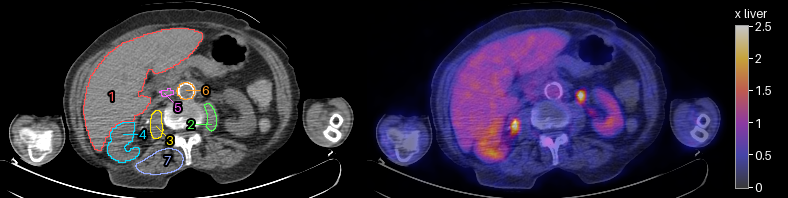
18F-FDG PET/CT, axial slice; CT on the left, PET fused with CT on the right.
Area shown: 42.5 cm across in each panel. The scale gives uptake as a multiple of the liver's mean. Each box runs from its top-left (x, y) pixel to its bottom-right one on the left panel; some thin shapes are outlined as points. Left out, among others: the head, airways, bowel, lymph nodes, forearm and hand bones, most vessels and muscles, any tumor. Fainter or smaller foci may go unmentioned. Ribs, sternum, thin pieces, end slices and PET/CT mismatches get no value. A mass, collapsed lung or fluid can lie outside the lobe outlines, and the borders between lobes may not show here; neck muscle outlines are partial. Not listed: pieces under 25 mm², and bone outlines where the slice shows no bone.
Abdominal level.
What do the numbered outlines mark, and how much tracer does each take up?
1: liver, here 1.0 times the whole liver's mean
2: left psoas
3: right psoas
4: right kidney, mean uptake 1.4 times the liver's
5: inferior vena cava
6: aorta, mean uptake 0.8 times the liver's
7: right deep back muscles, mean uptake 0.4 times the liver's
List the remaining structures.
Left kidney: (224, 88) to (256, 135); mean uptake 1.1 times the liver's
Pancreas: outline (188, 63) (194, 63) (188, 65) (191, 69) (183, 69) (174, 81) (162, 81) (172, 70) (178, 68) (181, 64)
Stomach: (195, 34) to (246, 76); mean uptake 0.3 times the liver's
Left deep back muscles: (193, 142) to (239, 168); mean uptake 0.4 times the liver's
Right humerus: (19, 128) to (51, 148)
Vertebra: (164, 112) to (199, 128) and (175, 136) to (198, 164)
There is increased uptake at (210, 91) to (216, 99) and (145, 121) to (150, 130) (highest among them: peak over 2.5 x liver, where the scale ends).